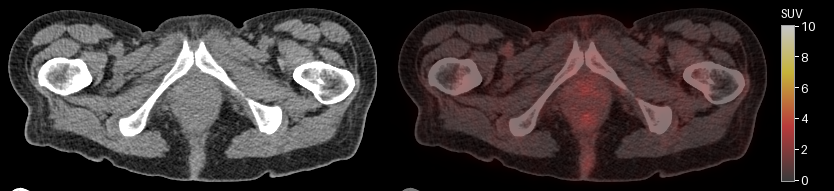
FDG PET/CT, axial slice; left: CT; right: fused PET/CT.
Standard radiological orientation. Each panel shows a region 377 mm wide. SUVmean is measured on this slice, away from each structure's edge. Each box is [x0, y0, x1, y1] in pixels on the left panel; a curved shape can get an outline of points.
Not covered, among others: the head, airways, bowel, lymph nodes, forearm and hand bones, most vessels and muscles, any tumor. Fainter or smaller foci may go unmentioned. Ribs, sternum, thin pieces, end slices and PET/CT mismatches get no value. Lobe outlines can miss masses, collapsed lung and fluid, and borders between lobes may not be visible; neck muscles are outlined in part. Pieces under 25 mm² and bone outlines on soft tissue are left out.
Pelvis.
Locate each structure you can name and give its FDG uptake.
On this slice:
Left gluteus maximus: [228, 109, 341, 159]; mean SUV 0.5
Right gluteus maximus: outline 56,103 85,110 108,134 120,138 158,135 164,141 164,151 156,156 128,153 82,134 57,128 49,116 51,106; mean SUV 0.5
Left iliopsoas muscle: [282, 41, 309, 62]; mean SUV 0.9
Right iliopsoas muscle: [85, 52, 104, 69]; mean SUV 0.6
Left ischium: [245, 98, 281, 133]; mean SUV 0.8
Left pubis: outline 200,41 235,84 238,93 197,66 196,50; mean SUV 1.3
Right ischium and pubis: outline 183,41 192,52 192,65 162,90 150,107 141,131 126,136 120,131 120,120 135,114 159,88 176,63; mean SUV 0.9
Left femur: [293, 62, 354, 103]; mean SUV 0.7
Right femur: [37, 57, 91, 95]; mean SUV 0.7